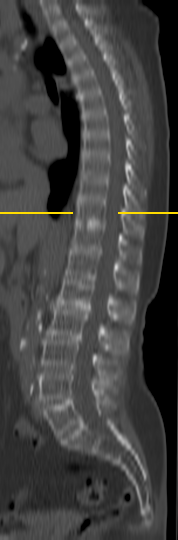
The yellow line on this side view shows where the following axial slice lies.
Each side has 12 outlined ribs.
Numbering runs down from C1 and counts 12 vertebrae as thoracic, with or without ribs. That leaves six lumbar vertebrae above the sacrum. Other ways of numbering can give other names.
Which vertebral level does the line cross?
Level: T11.
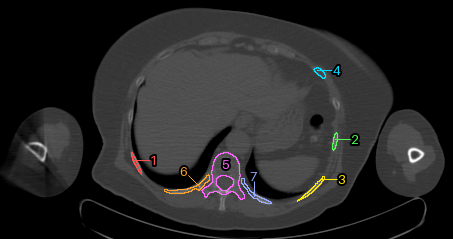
Axial CT, bone window.
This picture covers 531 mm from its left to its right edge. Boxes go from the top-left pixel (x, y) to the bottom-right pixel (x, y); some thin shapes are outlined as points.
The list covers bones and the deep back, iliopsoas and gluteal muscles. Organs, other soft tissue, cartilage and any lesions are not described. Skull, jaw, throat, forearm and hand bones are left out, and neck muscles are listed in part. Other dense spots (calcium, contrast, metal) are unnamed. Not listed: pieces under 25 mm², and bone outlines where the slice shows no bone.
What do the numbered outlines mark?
1: right rib 10
2: left rib 9
3: left rib 10
4: left rib 7
5: T11
6: right rib 11
7: left rib 11
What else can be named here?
Part of T10: (219, 195) to (225, 210)
Left rib 8: (333, 98) to (339, 109)
Right rib 7: (158, 52) to (169, 59)
Right rib 8: (136, 76) to (143, 85)
Right rib 9: (128, 109) to (132, 123)
Left humerus: (407, 147) to (424, 162)
Right humerus: (27, 142) to (46, 159)
Left paraspinal muscles: (227, 197) to (270, 215)
Right paraspinal muscles: (174, 194) to (217, 208)